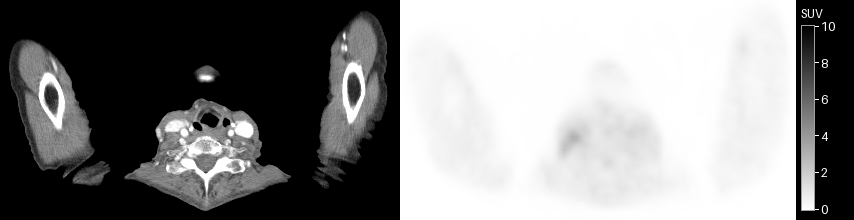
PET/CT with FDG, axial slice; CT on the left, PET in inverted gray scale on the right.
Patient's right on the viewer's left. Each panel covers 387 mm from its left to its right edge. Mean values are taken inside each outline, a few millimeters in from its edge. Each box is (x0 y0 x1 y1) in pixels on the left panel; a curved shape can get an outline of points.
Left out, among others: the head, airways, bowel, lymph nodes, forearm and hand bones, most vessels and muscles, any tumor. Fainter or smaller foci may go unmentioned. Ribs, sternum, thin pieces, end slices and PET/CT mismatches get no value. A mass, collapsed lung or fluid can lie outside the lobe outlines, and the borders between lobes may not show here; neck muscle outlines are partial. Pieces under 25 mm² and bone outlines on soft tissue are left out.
Level of the lower cervical spine.
On this slice:
- Left deep back muscles (part): (212 178 233 199); SUVmean 0.9
- Right deep back muscles (part): (175 175 199 196); SUVmean 0.8
- Left humerus: (343 62 364 123); SUVmean 0.3
- Right humerus: (38 73 64 129); SUVmean 0.3
- Vertebrae (parts of two levels): (188 137 221 154) and (231 149 242 153) and (168 151 182 159) and outline 222,158 241,160 244,170 237,173 218,171 208,178 207,188 205,178 191,165 182,163 185,170 179,173 166,170 168,164 191,160 203,174 207,174; SUVmean 1.0
Focal uptake in the lower neck, right of the midline, beside the spine, at (169 133 178 142): peak SUV 3.0 in this picture.